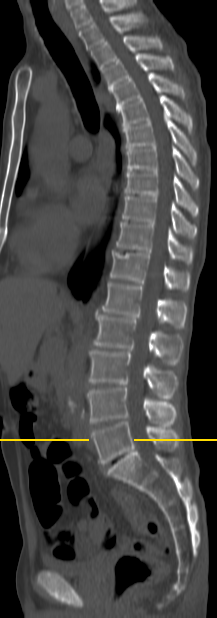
The yellow line on this side view shows where the following axial slice lies.
The line runs through the body of L5.
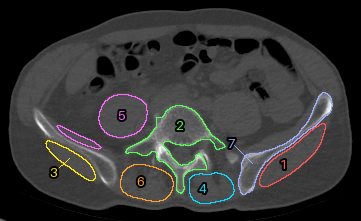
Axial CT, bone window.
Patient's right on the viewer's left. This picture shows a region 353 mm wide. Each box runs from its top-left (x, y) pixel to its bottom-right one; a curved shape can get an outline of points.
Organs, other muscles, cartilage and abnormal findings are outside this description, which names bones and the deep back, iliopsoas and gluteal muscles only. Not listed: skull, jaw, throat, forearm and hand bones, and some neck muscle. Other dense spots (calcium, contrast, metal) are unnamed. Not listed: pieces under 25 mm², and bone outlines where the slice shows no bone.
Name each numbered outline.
1: left gluteus medius
2: L5
3: right gluteus medius
4: left paraspinal muscles
5: right psoas and iliacus
6: right paraspinal muscles
7: left iliac bone
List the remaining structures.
Right iliac bone: outline (35, 108) (65, 138) (111, 160) (116, 173) (114, 183) (106, 185) (86, 158) (48, 137) (35, 121)
Sacrum: (227, 153) to (237, 163)
Left psoas muscle: (209, 93) to (257, 134)
Left iliacus muscle: outline (305, 114) (307, 115) (302, 124) (285, 139) (261, 149) (251, 148) (254, 143) (265, 137) (292, 126)